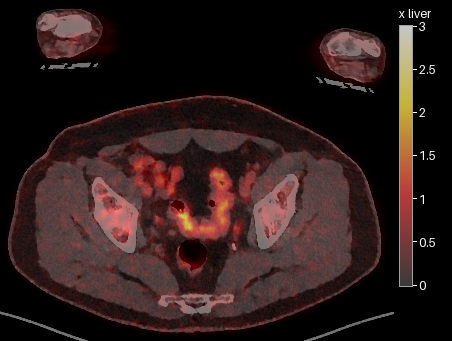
PET/CT with FDG, axial view; PET fused with CT.
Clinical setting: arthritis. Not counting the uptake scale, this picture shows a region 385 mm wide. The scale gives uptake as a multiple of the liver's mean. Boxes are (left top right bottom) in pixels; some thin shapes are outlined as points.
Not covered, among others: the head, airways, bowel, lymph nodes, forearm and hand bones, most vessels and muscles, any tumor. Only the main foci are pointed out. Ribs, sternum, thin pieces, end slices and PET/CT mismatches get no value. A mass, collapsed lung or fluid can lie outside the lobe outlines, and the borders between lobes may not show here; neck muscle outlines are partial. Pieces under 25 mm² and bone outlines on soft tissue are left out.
Pelvis.
| Structure | Location | Uptake |
|---|---|---|
| left external iliac artery | (246 171 256 181) | - |
| right external iliac artery | (132 174 142 182) | - |
| left external iliac vein | (238 179 250 196) | - |
| right external iliac vein | (140 182 151 196) | - |
| left gluteus maximus | outline 340,246 347,249 347,262 330,278 248,312 235,310 235,299 255,283 280,271 299,270 319,262 | about 0.2 x liver |
| right gluteus maximus | outline 43,240 71,262 139,283 154,297 159,309 154,313 144,312 54,278 40,259 | about 0.2 x liver |
| left gluteus medius | (277 171 345 265) | about 0.2 x liver |
| right gluteus medius | (37 177 90 259) | about 0.2 x liver |
| left gluteus minimus | outline 309,173 316,176 310,218 293,238 283,241 297,215 303,183 | about 0.2 x liver |
| right gluteus minimus | outline 75,177 82,180 86,207 110,244 92,239 72,215 69,189 | about 0.2 x liver |
| left iliopsoas muscle | (251 153 301 198) | about 0.2 x liver |
| right iliopsoas muscle | (89 160 139 202) | about 0.2 x liver |
| left iliac bone and acetabulum | (253 175 298 249) | about 0.5 x liver |
| right iliac bone and acetabulum | (92 176 137 252) | about 0.6 x liver |
| sacrum | (159 294 232 313) | about 0.3 x liver |